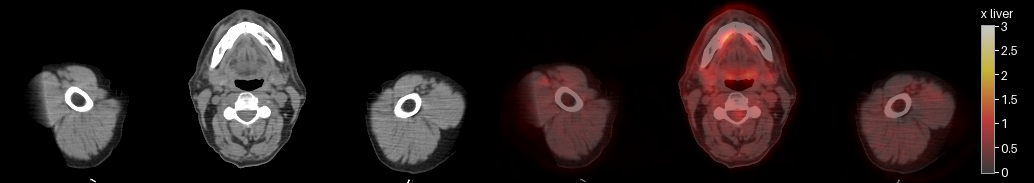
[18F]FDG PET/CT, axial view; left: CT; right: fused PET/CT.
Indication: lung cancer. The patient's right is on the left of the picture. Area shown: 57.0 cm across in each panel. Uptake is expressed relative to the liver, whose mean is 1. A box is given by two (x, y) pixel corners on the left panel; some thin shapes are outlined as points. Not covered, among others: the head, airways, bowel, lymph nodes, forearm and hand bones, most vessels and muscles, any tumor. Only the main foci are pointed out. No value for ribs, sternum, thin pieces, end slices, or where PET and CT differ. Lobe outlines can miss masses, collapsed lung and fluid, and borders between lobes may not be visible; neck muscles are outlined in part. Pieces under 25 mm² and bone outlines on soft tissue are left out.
Level of the middle cervical spine.
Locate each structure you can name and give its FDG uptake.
| Structure | Location | Uptake |
|---|---|---|
| left humerus | (395, 94)-(421, 117) | mean uptake 0.4 times the liver's |
| right humerus | (64, 87)-(92, 111) | mean uptake 0.3 times the liver's |
| cervical vertebrae (parts of two levels) | (237, 92)-(255, 108) and outline (256, 99) (257, 101) (256, 105) (258, 108) (264, 106) (268, 108) (269, 114) (267, 116) (264, 117) (259, 116) (253, 121) (246, 124) (234, 117) (227, 118) (224, 115) (224, 111) (227, 108) (234, 109) (235, 104) (238, 102) (244, 108) (237, 109) (235, 111) (235, 114) (240, 120) (245, 123) (248, 123) (256, 116) (258, 112) (256, 109) (249, 108) | - |
Focal uptake at the level of the middle of the neck, over 4 cm in front of the spine, at (233, 34)-(240, 40): peak uptake 1.6 times the liver's mean.